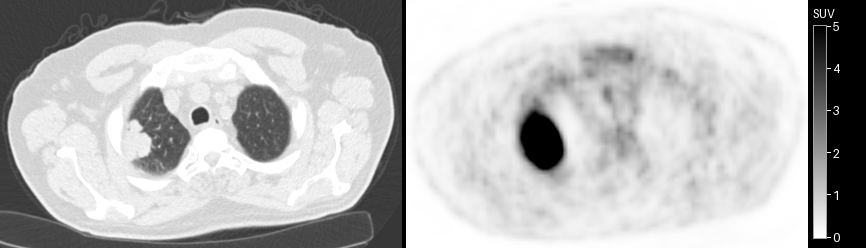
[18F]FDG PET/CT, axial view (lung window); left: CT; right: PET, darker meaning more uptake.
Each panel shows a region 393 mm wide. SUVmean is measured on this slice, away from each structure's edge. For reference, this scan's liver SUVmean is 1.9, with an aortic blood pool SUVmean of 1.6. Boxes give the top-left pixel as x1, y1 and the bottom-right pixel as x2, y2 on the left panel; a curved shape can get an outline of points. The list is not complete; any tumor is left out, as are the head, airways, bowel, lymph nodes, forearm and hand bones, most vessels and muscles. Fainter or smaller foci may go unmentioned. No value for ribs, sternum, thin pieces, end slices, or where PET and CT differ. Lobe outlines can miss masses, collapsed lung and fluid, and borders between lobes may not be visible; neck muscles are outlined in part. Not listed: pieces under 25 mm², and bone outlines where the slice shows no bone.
Level of the thoracic inlet.
Anatomy and uptake:
- Left upper lobe: x1=231 y1=84 x2=291 y2=162; SUVmean about 0.5, well below the liver
- Right upper lobe: x1=133 y1=87 x2=189 y2=176; SUVmean about 0.5, well below the liver
- Left deep back muscles: x1=219 y1=170 x2=249 y2=194; SUVmean about 0.7
- Right deep back muscles: x1=178 y1=173 x2=210 y2=200; SUVmean about 0.8
- Left clavicle: x1=219 y1=65 x2=235 y2=78
- Left scapula: outline 343,121 350,129 339,138 340,151 334,166 334,174 340,183 347,185 347,188 335,194 329,180 319,178 313,181 311,179 307,182 311,183 306,185 308,186 305,191 291,204 289,199 294,190 300,189 309,178 320,174 331,162 336,151 333,128; SUVmean about 0.8
- Right scapula: outline 62,148 74,150 81,177 98,194 104,199 115,198 130,206 131,215 111,209 101,218 89,216 88,213 97,208 96,200 78,177 72,160 57,154
- Sternum: x1=173 y1=47 x2=229 y2=71
- Vertebrae (parts of two levels): x1=195 y1=129 x2=226 y2=149 and x1=182 y1=153 x2=207 y2=180 and x1=218 y1=153 x2=244 y2=172; SUVmean about 1.7
- Right ribs: x1=141 y1=63 x2=165 y2=91 and x1=108 y1=110 x2=121 y2=152 and x1=179 y1=147 x2=195 y2=174 and x1=130 y1=178 x2=170 y2=189
- Left ribs: outline 242,58 254,61 258,69 277,87 278,92 267,83 251,82 242,65 244,62 and x1=293 y1=106 x2=304 y2=135 and outline 229,145 251,161 262,164 277,163 298,152 297,157 280,171 267,172 246,167 229,153
Increased uptake in the chest, right of the midline, next to the right upper lobe and a right rib covers x1=114 y1=104 x2=158 y2=171 (peak over SUV 5, where the scale ends).